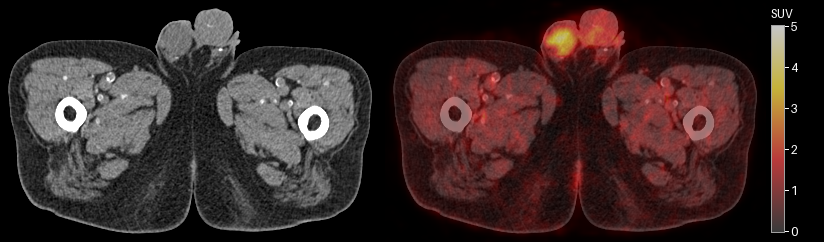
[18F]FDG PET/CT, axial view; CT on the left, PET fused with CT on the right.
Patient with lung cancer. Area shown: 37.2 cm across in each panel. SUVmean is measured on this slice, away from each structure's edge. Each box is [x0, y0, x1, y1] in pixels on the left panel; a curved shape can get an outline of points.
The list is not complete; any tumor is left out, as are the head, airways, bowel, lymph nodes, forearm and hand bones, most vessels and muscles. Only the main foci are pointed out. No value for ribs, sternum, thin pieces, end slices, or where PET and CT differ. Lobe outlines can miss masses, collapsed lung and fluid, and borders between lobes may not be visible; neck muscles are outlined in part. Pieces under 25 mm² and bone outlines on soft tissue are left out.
Level of the upper thighs, below the pelvic bones.
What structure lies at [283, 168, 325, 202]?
Left gluteus maximus, SUVmean 0.6.
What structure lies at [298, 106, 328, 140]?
Left femur, SUVmean 0.8.
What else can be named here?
Right gluteus maximus: [54, 158, 91, 196]; SUVmean 0.6
Right femur: [55, 97, 86, 132]; SUVmean 0.6